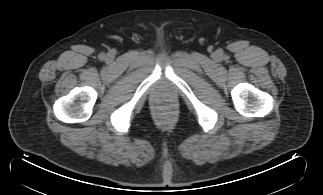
Transverse CT slice, soft-tissue window.
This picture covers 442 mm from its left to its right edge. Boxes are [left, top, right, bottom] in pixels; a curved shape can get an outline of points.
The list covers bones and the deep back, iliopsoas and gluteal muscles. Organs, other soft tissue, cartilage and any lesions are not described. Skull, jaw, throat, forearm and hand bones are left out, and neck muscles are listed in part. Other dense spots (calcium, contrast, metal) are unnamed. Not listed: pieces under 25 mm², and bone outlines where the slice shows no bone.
The slice passes through the pelvis.
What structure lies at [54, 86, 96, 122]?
Right femur.
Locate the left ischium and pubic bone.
Outline 167,65 202,104 216,113 216,120 208,130 205,131 200,124 196,109 184,93 166,76.
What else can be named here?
Right ischium and pubic bone: outline 156,65 159,67 159,77 134,103 126,131 117,130 112,124 111,115 132,99 138,87 152,74
Right iliopsoas: [81, 67, 97, 84]
Right gluteus maximus: [54, 125, 151, 164]
Left iliopsoas: [228, 67, 243, 82]
Left femur: [231, 82, 272, 116]
Left gluteus maximus: [181, 120, 277, 163]